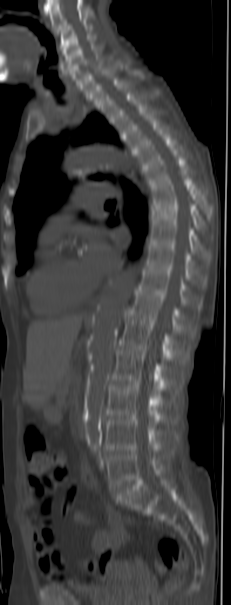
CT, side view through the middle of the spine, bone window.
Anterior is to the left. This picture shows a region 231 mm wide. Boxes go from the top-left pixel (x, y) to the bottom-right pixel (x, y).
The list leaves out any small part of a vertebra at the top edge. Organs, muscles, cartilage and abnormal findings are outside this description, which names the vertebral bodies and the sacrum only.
The C2 vertebra is at (49, 0) to (66, 34) (only partly shown). C3 at (61, 29) to (74, 44). The C4 vertebra is at (63, 43) to (79, 55). C5: (62, 55) to (82, 74). C6 at (73, 58) to (105, 81). C7 at (82, 80) to (95, 94). The T1 vertebra is at (94, 90) to (105, 104). T2 at (103, 103) to (117, 116). T3: (115, 115) to (132, 131). The T4 vertebra is at (125, 130) to (146, 146). T5: (137, 145) to (157, 164). The T6 vertebra is at (146, 164) to (167, 184). T7: (152, 183) to (175, 204). The T8 vertebra is at (152, 205) to (171, 219). T9: (151, 225) to (176, 240). T10: (148, 245) to (173, 265). T11: (138, 270) to (169, 294). The T12 vertebra is at (133, 295) to (161, 320). L1: (123, 320) to (150, 349). L2: (114, 354) to (142, 380). L3: (108, 385) to (137, 414). L4: (106, 420) to (136, 449). L5 at (107, 455) to (139, 484). Sacrum and coccyx at (116, 480) to (207, 589).